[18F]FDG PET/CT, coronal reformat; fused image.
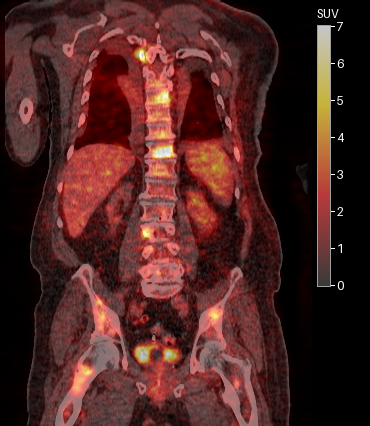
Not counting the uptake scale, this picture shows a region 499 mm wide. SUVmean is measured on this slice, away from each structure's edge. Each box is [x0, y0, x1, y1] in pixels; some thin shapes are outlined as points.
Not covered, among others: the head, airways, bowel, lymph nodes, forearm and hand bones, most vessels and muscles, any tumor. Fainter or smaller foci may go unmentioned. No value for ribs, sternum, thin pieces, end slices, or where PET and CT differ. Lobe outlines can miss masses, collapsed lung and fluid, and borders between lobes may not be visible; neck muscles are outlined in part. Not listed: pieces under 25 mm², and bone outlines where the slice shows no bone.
The plane lies in the back part of the trunk.
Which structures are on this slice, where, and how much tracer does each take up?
[{"structure": "urinary bladder", "location": "[133, 340, 181, 365]", "uptake": "peak over SUV 7, where the scale ends"}, {"structure": "left kidney", "location": "[186, 188, 215, 228]", "uptake": "SUVmean about 3.0"}, {"structure": "right kidney", "location": "[105, 184, 131, 226]", "uptake": "SUVmean about 1.6"}, {"structure": "liver", "location": "[63, 145, 134, 237]", "uptake": "SUVmean about 2.4"}, {"structure": "left lower lobe", "location": "[179, 75, 222, 136] and [181, 139, 201, 140]", "uptake": "SUVmean about 1.1"}, {"structure": "right lower lobe", "location": "[75, 54, 131, 147]", "uptake": "SUVmean about 1.3"}, {"structure": "right upper lobe", "location": "[96, 47, 107, 65]"}, {"structure": "spleen", "location": "[185, 143, 234, 205]", "uptake": "SUVmean about 3.0"}, {"structure": "left iliac vein", "location": "[171, 295, 187, 312]", "uptake": "SUVmean about 1.8"}, {"structure": "right iliac vein", "location": "[131, 306, 135, 312]"}, {"structure": "left deep back muscles", "location": "[161, 24, 178, 50]", "uptake": "SUVmean about 1.1"}, {"structure": "right deep back muscles", "location": "[134, 21, 154, 46]", "uptake": "SUVmean about 1.4"}, {"structure": "left gluteus medius", "location": "[230, 278, 259, 352]", "uptake": "SUVmean about 1.1"}, {"structure": "right gluteus medius", "location": "[51, 280, 82, 354]", "uptake": "SUVmean about 0.8"}, {"structure": "left gluteus minimus", "location": "[221, 304, 242, 354]", "uptake": "SUVmean about 1.1"}, {"structure": "right gluteus minimus", "location": "[72, 298, 93, 350]", "uptake": "SUVmean about 0.9"}, {"structure": "left psoas", "location": "[177, 199, 195, 269]", "uptake": "SUVmean about 1.0"}, {"structure": "left iliacus", "location": "[199, 280, 227, 309]", "uptake": "SUVmean about 1.0"}, {"structure": "right psoas", "location": "[119, 203, 139, 275]", "uptake": "SUVmean about 0.9"}, {"structure": "right iliopsoas", "location": "[94, 278, 123, 311]", "uptake": "SUVmean about 0.8"}, {"structure": "left ilium and acetabulum", "location": "outline 235,266 238,266 241,275 236,280 223,304 220,319 220,333 225,346 220,350 214,348 204,352 201,355 201,361 205,369 192,374 190,372 190,357 197,330 199,329 200,313 213,306 227,292 230,284 230,272", "uptake": "SUVmean about 1.4 away from the focus"}, {"structure": "left inferior pubic (ischiopubic) ramus", "location": "[173, 383, 182, 397]"}, {"structure": "right ilium and acetabulum", "location": "outline 83,263 88,263 91,266 93,290 118,317 121,341 126,355 126,369 122,367 121,358 119,356 118,359 115,351 107,344 93,344 91,341 96,327 94,324 93,304 83,281 78,275 73,277", "uptake": "SUVmean about 1.7 outside the focus"}, {"structure": "right inferior pubic (ischiopubic) ramus", "location": "[136, 381, 144, 393]"}, {"structure": "sacrum", "location": "[141, 280, 180, 297]", "uptake": "SUVmean about 1.5"}, {"structure": "left femur", "location": "[199, 343, 256, 425]", "uptake": "SUVmean about 1.0"}, {"structure": "right femur", "location": "outline 98,342 114,343 118,351 117,365 114,369 107,365 105,369 96,373 84,390 78,414 72,425 55,425 58,407 73,384 79,358 87,350 90,343", "uptake": "SUVmean about 1.2 away from the focus"}, {"structure": "right humerus", "location": "[19, 98, 32, 123]", "uptake": "SUVmean about 1.3"}, {"structure": "left scapula", "location": "outline 202,32 209,34 221,50 227,54 230,62 229,65 227,65 227,62 222,59 220,49 210,38 202,37"}, {"structure": "right scapula", "location": "outline 101,15 105,19 103,25 92,25 91,27 82,29 73,43 71,55 69,57 66,55 63,52 64,43 72,43 79,28 87,26 90,23 98,23 101,20", "uptake": "SUVmean about 1.5"}, {"structure": "vertebrae (parts of 15 levels)", "location": "[155, 24, 157, 27] and [157, 36, 159, 42] and [139, 38, 144, 46] and [147, 45, 164, 53] and [146, 53, 154, 63] and [160, 53, 174, 63] and [145, 66, 168, 87] and [145, 88, 168, 104] and [146, 105, 170, 121] and [145, 122, 173, 138] and [144, 141, 175, 157] and [145, 160, 175, 175] and [139, 178, 176, 200] and [141, 201, 173, 220] and [141, 221, 157, 235] and [159, 223, 174, 234] and [150, 238, 154, 241] and [168, 242, 179, 254] and [141, 246, 151, 258] and [139, 263, 182, 280]", "uptake": "SUVmean about 2.2 away from the foci"}, {"structure": "right ribs", "location": "[100, 30, 121, 40] and [127, 36, 138, 42] and [89, 51, 97, 61] and [139, 51, 144, 61] and [143, 66, 146, 74] and [83, 69, 91, 85] and [82, 92, 88, 102] and [77, 113, 84, 127] and [68, 145, 72, 159] and [58, 182, 61, 190] and [57, 218, 61, 226]"}, {"structure": "left ribs", "location": "[175, 49, 210, 61] and [167, 64, 173, 76] and [211, 73, 217, 83] and [169, 81, 171, 89] and [216, 94, 223, 108] and [225, 116, 229, 128] and [233, 146, 238, 160] and [235, 188, 238, 198]"}]
Increased uptake in or close to the urinary bladder lies at [135, 345, 152, 361] and [164, 349, 176, 361]; highest among them: peak over SUV 7, where the scale ends. Increased uptake in or close to the left kidney lies at [193, 199, 196, 202]; peak SUV 4.7 in this picture.
Focal uptake in the spine, at [152, 145, 172, 157]: peak over SUV 7, where the scale ends. There is a focus of increased uptake at the edge of a right rib (peak over SUV 7, where the scale ends), at [133, 47, 148, 63]. Focal uptake at the edge of the spine, at [153, 90, 171, 104]: peak SUV 6.8 in this picture. Focal uptake at the edge of the spine, at [142, 229, 148, 237]: peak SUV 6.3 in this picture. Focal uptake in the right femur, at [83, 366, 89, 374]: peak SUV 5.3 in this picture. A focus of increased uptake lies in the left ilium, at [210, 313, 217, 318]; peak SUV 5.1 in this picture. At the edge of a vertebra, degenerative change or muscle can take up FDG; infection, inflammation or a tumor can look the same.